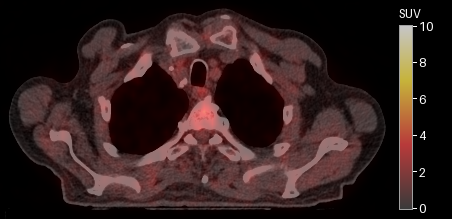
18F-FDG PET/CT, axial slice; fused image.
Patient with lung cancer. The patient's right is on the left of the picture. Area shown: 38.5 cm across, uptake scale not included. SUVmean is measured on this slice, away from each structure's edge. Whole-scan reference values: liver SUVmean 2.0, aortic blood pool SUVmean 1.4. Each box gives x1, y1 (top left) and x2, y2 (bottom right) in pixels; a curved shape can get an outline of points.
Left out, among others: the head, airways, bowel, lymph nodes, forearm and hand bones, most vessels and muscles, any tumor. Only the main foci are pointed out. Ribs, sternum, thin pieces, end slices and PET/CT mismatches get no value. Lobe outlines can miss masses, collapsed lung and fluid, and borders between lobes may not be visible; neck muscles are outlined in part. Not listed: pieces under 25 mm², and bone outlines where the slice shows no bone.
The slice passes through the chest.
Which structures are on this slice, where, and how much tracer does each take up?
| Structure | Location | Uptake |
|---|---|---|
| left upper lobe | x1=216 y1=60 x2=281 y2=145 | SUVmean about 0.4, well below the liver |
| right upper lobe | x1=110 y1=66 x2=186 y2=153 | SUVmean about 0.5, well below the liver |
| left deep back muscles | x1=208 y1=152 x2=235 y2=177 | SUVmean about 0.8 |
| right deep back muscles | x1=168 y1=152 x2=198 y2=177 | SUVmean about 1.1 |
| left clavicle | x1=210 y1=25 x2=237 y2=49 | SUVmean about 1.3 |
| right clavicle | x1=166 y1=27 x2=198 y2=56 | SUVmean about 1.0 |
| left scapula | outline 331,136 342,137 346,146 342,150 327,151 295,181 297,194 285,197 286,176 273,158 277,156 291,170 299,168 310,161 321,142 and x1=244 y1=166 x2=266 y2=180 | SUVmean about 1.0 |
| right scapula | outline 52,130 63,130 70,135 74,155 89,169 110,177 119,168 137,181 139,189 112,183 100,194 90,192 93,177 73,158 63,141 51,139 | SUVmean about 1.2 |
| vertebrae (parts of two levels) | x1=184 y1=98 x2=221 y2=128 and x1=184 y1=135 x2=195 y2=142 and x1=210 y1=135 x2=221 y2=142 and x1=167 y1=145 x2=186 y2=159 and x1=219 y1=146 x2=238 y2=159 | SUVmean about 2.8 |
| right ribs | x1=124 y1=55 x2=151 y2=80 and x1=99 y1=97 x2=110 y2=120 and outline 180,122 184,123 185,132 166,151 165,157 141,164 144,157 163,146 179,132 and x1=104 y1=143 x2=117 y2=156 | - |
| left ribs | x1=250 y1=54 x2=271 y2=84 and x1=282 y1=106 x2=291 y2=124 and outline 224,121 228,125 228,132 242,146 253,153 253,158 241,157 236,147 223,136 220,130 and x1=275 y1=143 x2=288 y2=154 | - |